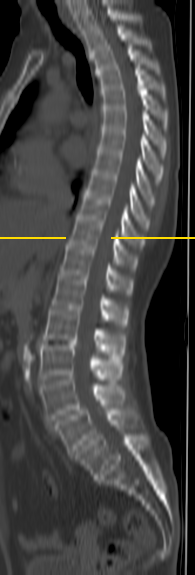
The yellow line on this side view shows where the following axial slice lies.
The line runs through the body of T11.
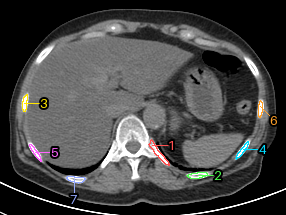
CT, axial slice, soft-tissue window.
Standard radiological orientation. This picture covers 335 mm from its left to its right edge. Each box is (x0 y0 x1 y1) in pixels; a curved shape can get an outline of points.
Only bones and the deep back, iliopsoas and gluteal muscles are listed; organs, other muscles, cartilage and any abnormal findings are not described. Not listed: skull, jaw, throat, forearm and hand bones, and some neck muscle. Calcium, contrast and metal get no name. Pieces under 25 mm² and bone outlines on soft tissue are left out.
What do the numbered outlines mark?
1: left 11th rib
2: left 10th rib
3: right 8th rib
4: left 9th rib
5: right 9th rib
6: left 8th rib
7: right 10th rib
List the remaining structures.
Part of T10: (128 160 138 178)
T11 vertebra: (112 116 155 161)
Left 7th rib: (246 59 258 77)
Right 7th rib: (36 47 51 63)
Right 11th rib: (100 143 114 168)
Left deep back muscles: (139 161 180 186)
Right deep back muscles: (90 162 130 190)